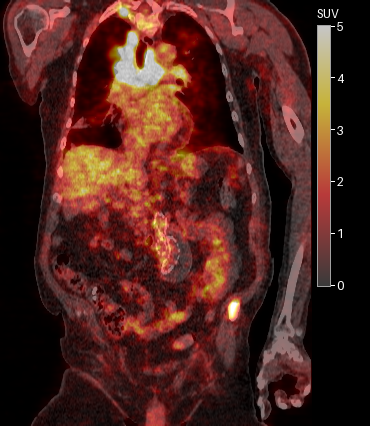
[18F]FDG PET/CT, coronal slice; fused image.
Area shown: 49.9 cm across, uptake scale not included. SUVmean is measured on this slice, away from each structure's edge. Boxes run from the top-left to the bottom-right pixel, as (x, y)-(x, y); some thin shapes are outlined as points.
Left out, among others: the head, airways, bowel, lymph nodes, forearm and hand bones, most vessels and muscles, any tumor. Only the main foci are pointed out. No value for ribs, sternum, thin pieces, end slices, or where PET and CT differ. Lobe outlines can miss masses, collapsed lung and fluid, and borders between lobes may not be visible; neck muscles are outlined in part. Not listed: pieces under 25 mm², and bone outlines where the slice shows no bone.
The plane lies in the middle of the trunk.
Structures:
Liver: (62, 145)-(147, 220); SUVmean about 2.6
Left lower lobe: (177, 75)-(242, 153); SUVmean about 0.5
Right lower lobe: (65, 126)-(120, 151); SUVmean about 0.6
Right middle lobe: (71, 99)-(120, 130); SUVmean about 1.3
Left upper lobe: (162, 13)-(221, 113); SUVmean about 0.9
Right upper lobe: (75, 19)-(129, 110); SUVmean about 0.7
Pancreas: (124, 199)-(146, 234) and (179, 188)-(194, 204); SUVmean about 1.9
Spleen: (236, 160)-(243, 168) and (239, 175)-(243, 179)
Stomach: (168, 154)-(207, 177); SUVmean about 2.0
Left atrium: (130, 94)-(178, 138); SUVmean about 2.6
Right atrium: (127, 131)-(145, 147); SUVmean about 2.7
Aorta: (154, 210)-(191, 271) and (155, 43)-(175, 61); SUVmean about 1.5
Left external iliac or femoral artery: (202, 351)-(209, 367)
Inferior vena cava: (124, 135)-(150, 164); SUVmean about 2.1
Portal and splenic vein: outline (120, 180) (123, 180) (124, 190) (134, 193) (135, 195) (140, 195) (142, 198) (140, 200) (134, 200) (133, 198) (129, 198) (125, 194) (122, 194) (119, 190) and (175, 184)-(181, 190)
Pulmonary artery: (117, 81)-(143, 97) and (164, 68)-(184, 80); SUVmean about 2.4 outside the focus
Left iliopsoas: (214, 313)-(229, 350)
Left ilium: (228, 300)-(239, 320); no mean, as the focus overlaps it
Right ilium: (77, 310)-(84, 314)
Right clavicle: (60, 0)-(68, 1)
Left humerus: (282, 105)-(302, 142); SUVmean about 1.0
Right humerus: (14, 2)-(48, 57); SUVmean about 0.7
Left scapula: outline (227, 0) (233, 0) (234, 2) (231, 15) (232, 22) (236, 26) (241, 26) (242, 35) (233, 35) (231, 24) (225, 14) (197, 7) (199, 4) (205, 8) (224, 9) (227, 5); SUVmean about 1.3
Right scapula: (49, 4)-(68, 27); SUVmean about 1.4
Vertebrae (parts of three levels): (118, 0)-(140, 8) and (146, 0)-(157, 8) and (136, 2)-(167, 29) and (145, 28)-(156, 37); SUVmean about 2.6
Right ribs: outline (114, 2) (120, 2) (120, 8) (117, 8) (114, 12) (108, 14) (103, 20) (99, 22) (103, 13) and (129, 13)-(134, 22) and (82, 38)-(88, 46) and (77, 56)-(81, 63) and (73, 71)-(76, 85) and (70, 98)-(74, 106) and (66, 118)-(70, 127) and (61, 137)-(65, 147) and (58, 165)-(61, 175) and (53, 191)-(60, 200)
Left ribs: outline (168, 2) (181, 4) (182, 6) (191, 9) (195, 16) (189, 12) (186, 12) (185, 10) (180, 10) (179, 8) (166, 8) and (204, 26)-(212, 37) and (216, 43)-(220, 53) and (222, 64)-(226, 76) and (226, 92)-(231, 100) and (232, 111)-(237, 121) and (238, 133)-(243, 145) and (247, 163)-(250, 172) and (252, 193)-(255, 202)
Increased uptake in the chest, right of the midline, next to the right upper lobe and the pulmonary artery covers (113, 32)-(164, 87) (peak over SUV 5, where the scale ends). Focal uptake in the lower neck, right of the midline, next to the spine and a right rib, at (118, 6)-(128, 16): peak over SUV 5, where the scale ends. A focus of increased uptake lies in the left ilium, at (229, 302)-(237, 316); peak over SUV 5, where the scale ends. A focus of increased uptake lies in the pulmonary artery, at (172, 69)-(184, 76); peak SUV 4.7 in this picture. A focus of increased uptake lies in the chest, left of the midline, at (167, 84)-(175, 89); peak SUV 4.6 in this picture. Focal uptake in the chest, right of the midline, next to the pulmonary artery and the right upper lobe, at (113, 84)-(117, 87): peak SUV 4.0 in this picture.